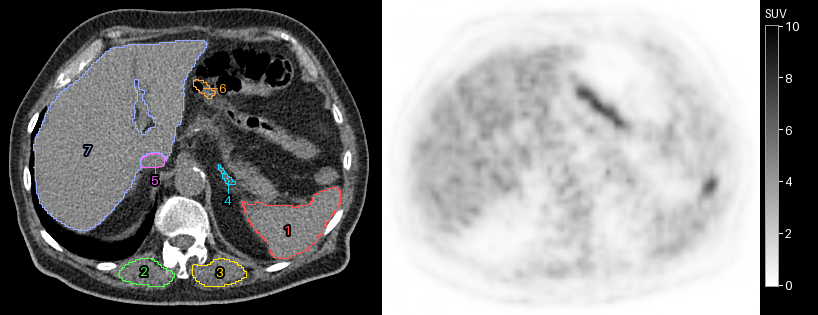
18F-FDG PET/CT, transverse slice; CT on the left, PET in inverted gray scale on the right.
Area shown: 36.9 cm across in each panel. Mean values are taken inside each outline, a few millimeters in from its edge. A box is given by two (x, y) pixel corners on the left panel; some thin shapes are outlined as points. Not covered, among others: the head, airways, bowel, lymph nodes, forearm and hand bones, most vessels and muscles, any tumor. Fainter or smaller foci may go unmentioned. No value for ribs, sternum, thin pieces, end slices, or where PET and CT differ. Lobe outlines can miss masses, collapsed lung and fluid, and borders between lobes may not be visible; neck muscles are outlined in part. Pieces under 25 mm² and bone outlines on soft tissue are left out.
Lower chest and upper abdomen.
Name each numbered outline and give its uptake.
1: spleen, SUVmean 2.2 away from the focus
2: right deep back muscles, SUVmean 1.4
3: left deep back muscles, SUVmean 1.2
4: left adrenal gland
5: inferior vena cava, SUVmean 2.1
6: stomach
7: liver, SUVmean 2.8
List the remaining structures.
Right adrenal gland: (130, 173)-(141, 192)
Right lower lobe: outline (33, 196) (56, 227) (93, 244) (114, 245) (132, 239) (152, 213) (151, 226) (134, 252) (126, 257) (115, 260) (84, 257) (67, 249) (45, 229) (36, 212) and (33, 119)-(40, 132)
Pancreas: (235, 161)-(278, 201) and outline (199, 113) (223, 128) (226, 140) (232, 145) (229, 152) (222, 152) (219, 141) (203, 129) (188, 127); SUVmean 1.7
Aorta: (175, 167)-(206, 195); SUVmean 2.4
Portal and splenic vein: (136, 94)-(147, 130) and (224, 157)-(240, 175)
Vertebrae (parts of two levels): (162, 197)-(209, 263) and (162, 241)-(177, 266) and (170, 251)-(195, 277); SUVmean 2.4
Right ribs: (56, 74)-(69, 86) and (28, 113)-(38, 130) and (24, 167)-(30, 189) and (41, 230)-(61, 250) and (96, 264)-(115, 269)
Left ribs: (333, 104)-(341, 121) and (344, 151)-(351, 167) and (325, 210)-(343, 233) and (267, 262)-(289, 270)
A focus of increased uptake lies at the edge of the spleen, at (321, 178)-(333, 193); peak SUV 6.6 in this picture.